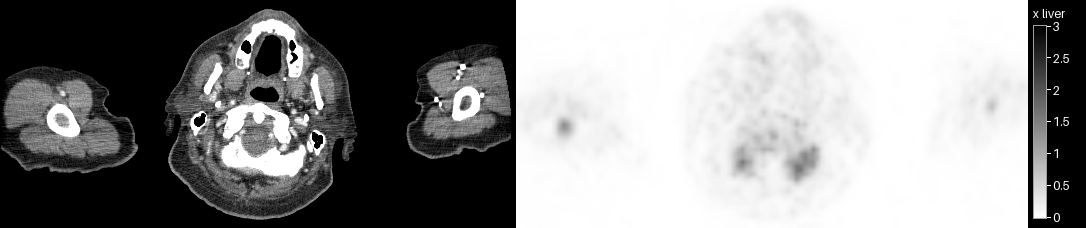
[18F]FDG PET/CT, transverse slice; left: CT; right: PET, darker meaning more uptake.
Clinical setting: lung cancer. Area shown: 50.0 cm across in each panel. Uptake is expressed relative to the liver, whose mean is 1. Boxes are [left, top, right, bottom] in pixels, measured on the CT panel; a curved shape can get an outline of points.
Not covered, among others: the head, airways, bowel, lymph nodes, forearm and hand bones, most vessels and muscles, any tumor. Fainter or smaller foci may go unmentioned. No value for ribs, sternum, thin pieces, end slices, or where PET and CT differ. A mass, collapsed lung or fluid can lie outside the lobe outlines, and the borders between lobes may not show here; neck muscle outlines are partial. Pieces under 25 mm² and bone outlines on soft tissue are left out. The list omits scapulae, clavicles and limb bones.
Level of the upper cervical spine.
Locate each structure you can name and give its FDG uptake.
Cervical vertebrae (parts of two levels): outline 257,103 287,115 290,135 287,142 278,139 281,123 262,110 238,114 234,118 236,131 230,137 224,136 228,122 226,112 and [254, 111, 263, 122]
Focal uptake at the level of the upper neck, left of the midline, behind the spine, at [278, 164, 287, 173]: peak uptake 1.6 times the liver's mean. A focus of increased uptake lies at the level of the upper neck, left of the midline, behind the spine, at [288, 154, 290, 162]; peak uptake 1.4 times the liver's mean.